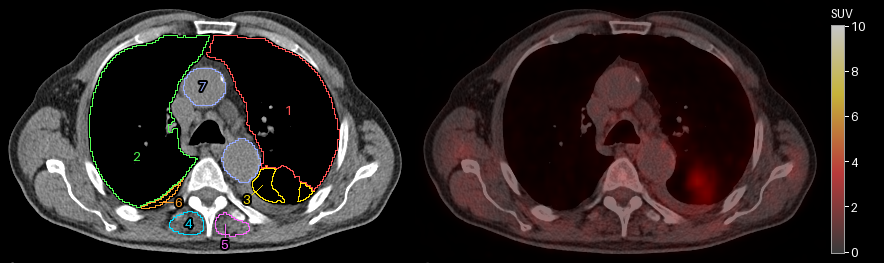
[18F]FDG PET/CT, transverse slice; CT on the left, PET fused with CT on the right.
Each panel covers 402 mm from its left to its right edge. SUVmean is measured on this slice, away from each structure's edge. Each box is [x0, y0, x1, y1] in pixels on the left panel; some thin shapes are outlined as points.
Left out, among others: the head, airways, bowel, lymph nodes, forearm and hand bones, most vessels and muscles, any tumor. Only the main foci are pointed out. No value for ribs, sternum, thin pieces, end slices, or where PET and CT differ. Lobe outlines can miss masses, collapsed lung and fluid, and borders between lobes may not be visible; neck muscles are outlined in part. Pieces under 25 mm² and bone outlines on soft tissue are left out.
The slice passes through the chest.
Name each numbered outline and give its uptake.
1: left upper lobe, SUVmean about 0.5
2: right upper lobe, SUVmean about 0.3
3: left lower lobe
4: right deep back muscles, SUVmean about 1.0
5: left deep back muscles, SUVmean about 0.9
6: right lower lobe
7: aorta, SUVmean about 1.0
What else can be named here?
Left scapula: outline 372,163 377,165 374,172 356,180 350,186 341,207 310,223 321,212 336,209 343,201 346,189 356,172 361,167
Right scapula: outline 50,159 58,160 63,164 64,174 73,196 86,208 98,211 114,227 113,229 108,230 96,213 83,208 70,196 63,177 57,172 48,170 46,163
Sternum: [194, 21, 234, 34]
Vertebrae (parts of two levels): [189, 158, 226, 191] and [190, 197, 198, 201] and [215, 197, 225, 202] and outline 189,200 200,203 206,208 226,202 225,207 219,208 215,212 209,234 207,234 207,222 204,215 193,208 189,204 and [232, 211, 243, 219]; SUVmean about 1.4
Right ribs: [93, 35, 141, 85] and [87, 163, 105, 194] and [171, 188, 187, 207] and [118, 206, 142, 221]
Left ribs: [295, 46, 317, 68] and [338, 123, 346, 168] and [306, 188, 329, 211] and [226, 189, 263, 221]
Focal uptake in the left lung field, in or next to the left lower lobe, at [276, 172, 295, 199]: peak SUV 3.7 in this picture.